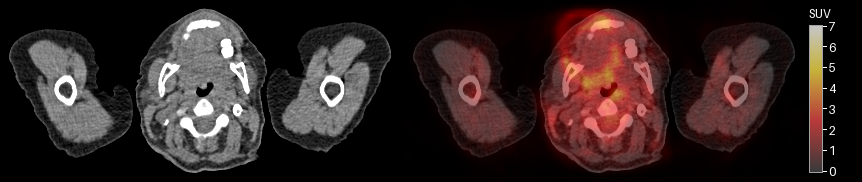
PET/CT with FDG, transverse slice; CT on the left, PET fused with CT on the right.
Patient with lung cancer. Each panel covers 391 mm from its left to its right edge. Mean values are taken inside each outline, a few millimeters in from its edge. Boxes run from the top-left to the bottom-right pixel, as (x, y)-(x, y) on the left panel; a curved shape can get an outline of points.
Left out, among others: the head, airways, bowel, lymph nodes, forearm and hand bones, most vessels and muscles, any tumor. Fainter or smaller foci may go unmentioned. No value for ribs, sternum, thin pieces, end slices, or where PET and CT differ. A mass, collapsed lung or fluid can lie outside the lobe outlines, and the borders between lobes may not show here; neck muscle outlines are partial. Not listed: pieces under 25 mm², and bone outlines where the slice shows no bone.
Level of the upper cervical spine.
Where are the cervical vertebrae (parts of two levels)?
At (194, 99)-(212, 115) and (177, 110)-(184, 113) and (217, 114)-(227, 126) and (180, 119)-(189, 126) and (184, 120)-(201, 138) and (204, 125)-(221, 136).
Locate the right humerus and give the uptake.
At (54, 74)-(76, 104); mean SUV 1.3.
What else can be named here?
Left humerus: (320, 74)-(343, 105); mean SUV 1.1
A focus of increased uptake lies at the level of the upper neck, right of the midline, in front of the spine, at (159, 47)-(215, 94); SUV up to 4.3 here. Focal uptake at the level of the upper neck, over 4 cm in front of the spine, near the midline, at (176, 15)-(207, 30): SUV up to 4.1 here. A focus of increased uptake lies at the level of the upper neck, near the midline, next to the spine, at (205, 88)-(221, 101); SUV up to 4.0 here.